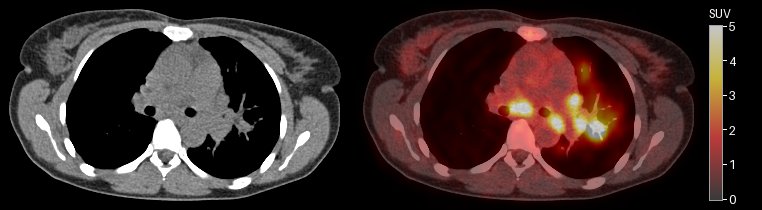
PET/CT with FDG, axial slice; left: CT; right: fused PET/CT.
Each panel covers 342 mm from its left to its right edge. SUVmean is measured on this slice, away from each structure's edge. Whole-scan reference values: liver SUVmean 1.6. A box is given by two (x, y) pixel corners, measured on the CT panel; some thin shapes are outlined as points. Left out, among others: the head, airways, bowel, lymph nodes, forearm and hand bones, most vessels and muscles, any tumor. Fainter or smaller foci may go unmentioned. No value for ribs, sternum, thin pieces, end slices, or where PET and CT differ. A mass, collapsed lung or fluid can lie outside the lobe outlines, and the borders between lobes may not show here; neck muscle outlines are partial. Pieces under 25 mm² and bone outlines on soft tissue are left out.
Thoracic level.
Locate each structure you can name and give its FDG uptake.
[{"structure": "lower lobe of the left lung", "location": "(187, 136)-(264, 177)", "uptake": "mean SUV 0.7, below the liver"}, {"structure": "lower lobe of the right lung", "location": "(67, 105)-(155, 167)", "uptake": "mean SUV 0.5, well below the liver"}, {"structure": "upper lobe of the left lung", "location": "(199, 38)-(280, 157)", "uptake": "mean SUV 0.6, well below the liver"}, {"structure": "upper lobe of the right lung", "location": "(67, 30)-(169, 112)", "uptake": "mean SUV 0.4, well below the liver"}, {"structure": "aorta", "location": "(158, 51)-(189, 81) and (182, 119)-(206, 147)", "uptake": "mean SUV 1.3 outside the focus, below the liver"}, {"structure": "pulmonary artery", "location": "outline (204, 64) (214, 65) (217, 71) (215, 112) (220, 119) (218, 126) (210, 124) (191, 93) (184, 93) (174, 103) (142, 103) (147, 96) (160, 96) (173, 88) (183, 87) (196, 68)", "uptake": "mean SUV 1.2, below the liver"}, {"structure": "left paraspinal muscles", "location": "(168, 168)-(204, 190)", "uptake": "mean SUV 0.6"}, {"structure": "right paraspinal muscles", "location": "(125, 165)-(160, 189)", "uptake": "mean SUV 0.7"}, {"structure": "left scapula", "location": "(280, 131)-(309, 168)"}, {"structure": "right scapula", "location": "(36, 115)-(64, 159)"}, {"structure": "sternum", "location": "(164, 26)-(190, 40)"}, {"structure": "vertebrae (parts of two levels)", "location": "(153, 121)-(181, 151) and (151, 153)-(159, 165) and (169, 156)-(179, 163) and (157, 166)-(175, 175)"}, {"structure": "right ribs", "location": "(75, 51)-(90, 80) and (61, 104)-(64, 124) and (65, 139)-(74, 157) and (116, 144)-(152, 172) and (81, 164)-(94, 175)"}, {"structure": "left ribs", "location": "(265, 65)-(280, 92) and (279, 116)-(284, 138) and (179, 148)-(207, 177) and (261, 154)-(274, 172) and (228, 179)-(249, 187)"}]
A focus of increased uptake lies in the left lung field, in or next to the upper lobe of the left lung, at (215, 93)-(261, 142); peak above the display maximum of SUV 5. Focal uptake in the chest, near the midline, next to the pulmonary artery, at (152, 102)-(180, 117): peak above the display maximum of SUV 5. Focal uptake at the edge of the aorta, at (197, 116)-(208, 130): peak above the display maximum of SUV 5. There is a focus of increased uptake in the chest, left of the midline, next to the pulmonary artery and the aorta (SUV up to 3.5 here), at (191, 108)-(198, 115). There is a focus of increased uptake in the left lung field, in or next to the upper lobe of the left lung (SUV up to 3.0 here), at (227, 64)-(234, 79).